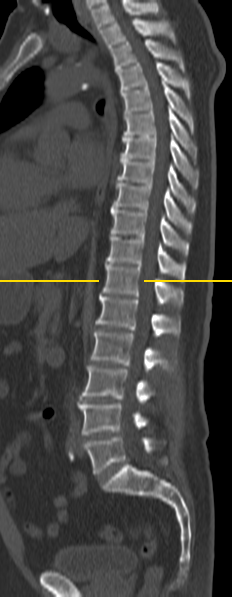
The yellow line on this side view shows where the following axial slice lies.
The line crosses the T12 vertebral body.
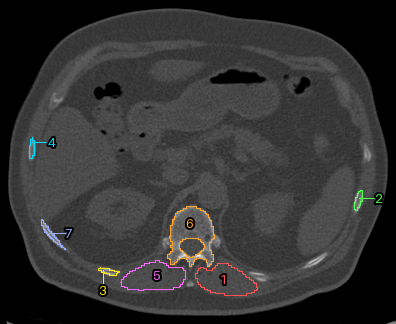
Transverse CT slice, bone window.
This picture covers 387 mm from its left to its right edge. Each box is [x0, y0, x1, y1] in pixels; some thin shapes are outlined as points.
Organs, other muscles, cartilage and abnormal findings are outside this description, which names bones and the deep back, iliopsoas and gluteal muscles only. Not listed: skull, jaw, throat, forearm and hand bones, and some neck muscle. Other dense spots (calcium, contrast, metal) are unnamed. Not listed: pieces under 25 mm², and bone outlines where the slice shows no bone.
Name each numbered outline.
1: left paraspinal muscles
2: left rib 9
3: right rib 11
4: right rib 9
5: right paraspinal muscles
6: T12
7: right rib 10
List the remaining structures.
Part of T11: [187, 282, 193, 286]
Left rib 8: [364, 143, 370, 159]
Left rib 10: [303, 253, 326, 267]
Left rib 11: [249, 273, 268, 281]
Right rib 8: [50, 93, 62, 105]
Right rib 12: [163, 241, 168, 248]